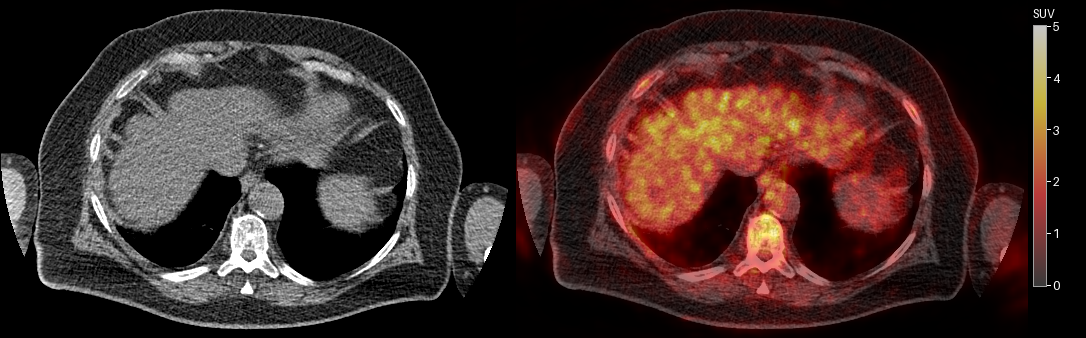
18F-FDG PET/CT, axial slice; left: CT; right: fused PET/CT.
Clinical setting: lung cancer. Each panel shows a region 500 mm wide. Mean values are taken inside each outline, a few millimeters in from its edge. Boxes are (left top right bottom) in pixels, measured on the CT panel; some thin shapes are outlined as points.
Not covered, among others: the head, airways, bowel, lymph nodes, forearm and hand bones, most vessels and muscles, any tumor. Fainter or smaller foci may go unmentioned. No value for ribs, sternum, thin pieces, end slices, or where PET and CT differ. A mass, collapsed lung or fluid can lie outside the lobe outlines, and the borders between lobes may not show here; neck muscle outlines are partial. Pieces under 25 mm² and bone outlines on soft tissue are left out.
Level of the lung bases and upper abdomen.
Anatomy and uptake:
Liver: (109 87 273 227); SUVmean 2.5
Left lower lobe: (269 168 407 278); SUVmean 0.3
Right lower lobe: (120 171 239 266); SUVmean 0.5
Spleen: (320 176 374 227); SUVmean 1.3
Myocardium: (280 141 317 163)
Right ventricle: (295 113 317 129)
Aorta: (249 182 283 220); SUVmean 1.8
Inferior vena cava: (211 142 247 176); SUVmean 1.9
Left deep back muscles: (254 273 302 303); SUVmean 1.0
Right deep back muscles: (181 273 242 298); SUVmean 1.0
Vertebrae (parts of two levels): (217 214 277 277) and (241 282 251 293); SUVmean 2.8
Right ribs: (117 73 142 96) and (91 134 99 161) and (92 196 111 232) and (164 266 208 280)
Left ribs: (388 101 404 124) and (406 165 414 198) and (351 234 397 277) and (279 264 311 283)